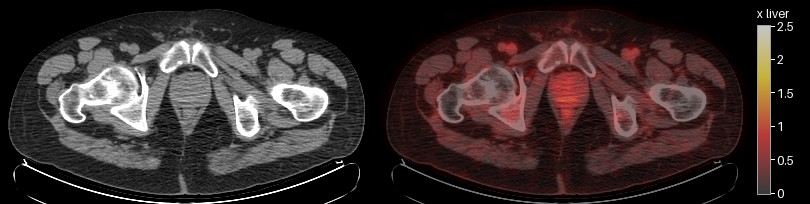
PET/CT with FDG, axial slice; CT on the left, PET fused with CT on the right.
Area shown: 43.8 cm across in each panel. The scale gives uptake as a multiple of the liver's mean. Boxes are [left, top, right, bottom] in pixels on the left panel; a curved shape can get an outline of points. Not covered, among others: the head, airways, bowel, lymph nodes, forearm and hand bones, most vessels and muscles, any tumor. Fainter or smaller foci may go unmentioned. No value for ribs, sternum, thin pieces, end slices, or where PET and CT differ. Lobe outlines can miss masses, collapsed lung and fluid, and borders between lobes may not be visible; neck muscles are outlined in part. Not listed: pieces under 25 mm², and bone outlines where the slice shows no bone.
Pelvic level.
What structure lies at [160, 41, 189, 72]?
Right pubic bone, mean uptake 0.4 times the liver's.
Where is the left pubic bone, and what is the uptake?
At [192, 42, 217, 76]; mean uptake 0.3 times the liver's.
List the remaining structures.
Right iliopsoas: [90, 49, 113, 67]; mean uptake 0.3 times the liver's
Left femur: [271, 83, 327, 121]; mean uptake 0.1 times the liver's
Right femur: [59, 66, 137, 122]; mean uptake 0.2 times the liver's
Left femoral vein: [245, 50, 251, 56]
Right acetabulum and ischium: [111, 73, 147, 131]; mean uptake 0.5 times the liver's
Left iliopsoas: [269, 59, 292, 79]; mean uptake 0.3 times the liver's
Left ischium: [233, 96, 258, 136]; mean uptake 0.3 times the liver's
Left femoral artery: [254, 49, 260, 55]
Left gluteus maximus: [210, 128, 327, 174]; mean uptake 0.2 times the liver's
Right gluteus maximus: [57, 124, 158, 168]; mean uptake 0.3 times the liver's
Right femoral artery: [120, 43, 127, 50]
Right femoral vein: [128, 44, 138, 54]